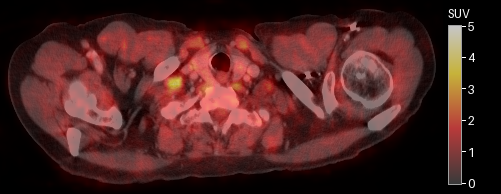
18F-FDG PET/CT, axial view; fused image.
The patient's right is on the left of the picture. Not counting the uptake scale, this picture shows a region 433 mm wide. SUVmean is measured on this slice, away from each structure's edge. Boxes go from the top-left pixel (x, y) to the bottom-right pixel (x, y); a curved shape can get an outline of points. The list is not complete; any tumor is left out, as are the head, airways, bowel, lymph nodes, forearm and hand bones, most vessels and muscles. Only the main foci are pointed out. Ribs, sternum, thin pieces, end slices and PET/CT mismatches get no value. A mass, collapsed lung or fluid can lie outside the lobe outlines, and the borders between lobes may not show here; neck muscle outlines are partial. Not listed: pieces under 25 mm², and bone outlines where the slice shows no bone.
The slice passes through the thoracic inlet.
The left thyroid lobe is at (232, 55) to (248, 79), SUVmean about 1.7. Right thyroid lobe, (192, 52) to (213, 81), SUVmean about 1.8. The left deep back muscles are at (228, 125) to (256, 152), SUVmean about 1.2. Right deep back muscles, (184, 125) to (211, 152), SUVmean about 1.1. Left clavicle at outline (286, 73) (311, 92) (314, 101) (325, 112) (324, 118) (319, 117) (295, 94) (284, 78). Right clavicle, (153, 57) to (178, 83), SUVmean about 0.9. Left humerus (341, 51) to (392, 108): SUVmean about 0.5. Right humerus at (65, 79) to (94, 103). Left scapula, (322, 72) to (340, 115) and (368, 105) to (399, 129), SUVmean about 0.7. Right scapula, (64, 97) to (121, 128) and (66, 128) to (80, 154), SUVmean about 0.8. Vertebrae (parts of two levels), (206, 87) to (236, 106) and (180, 96) to (216, 124) and outline (232, 100) (237, 102) (234, 110) (245, 110) (249, 113) (254, 111) (259, 116) (260, 124) (251, 126) (239, 116) (229, 115) (232, 110) (224, 107) and (221, 116) to (240, 133), SUVmean about 1.5. Right rib at (161, 100) to (194, 118). The left rib is at (260, 111) to (268, 118).